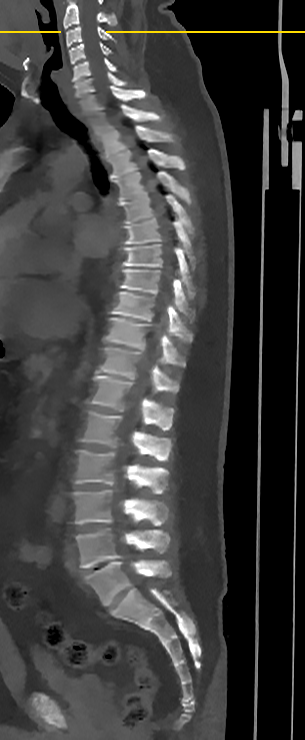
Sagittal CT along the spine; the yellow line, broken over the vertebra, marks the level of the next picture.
Level: C3.
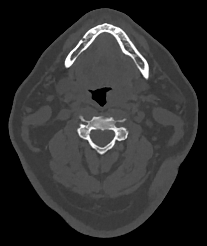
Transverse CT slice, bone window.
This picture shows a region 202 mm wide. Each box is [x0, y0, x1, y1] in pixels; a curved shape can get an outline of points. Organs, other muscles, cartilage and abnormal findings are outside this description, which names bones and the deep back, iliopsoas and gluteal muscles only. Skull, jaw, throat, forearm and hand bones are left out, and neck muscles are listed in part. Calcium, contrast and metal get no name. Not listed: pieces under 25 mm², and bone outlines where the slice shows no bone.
| Structure | Location |
|---|---|
| C3 vertebra | [76, 115, 129, 159] |